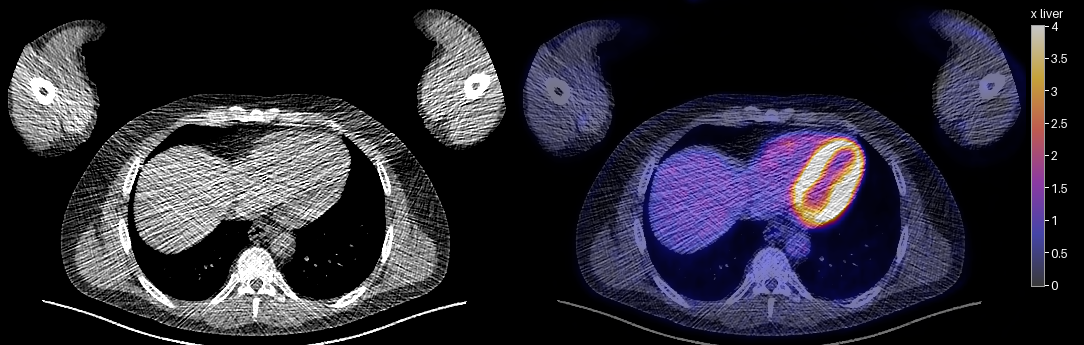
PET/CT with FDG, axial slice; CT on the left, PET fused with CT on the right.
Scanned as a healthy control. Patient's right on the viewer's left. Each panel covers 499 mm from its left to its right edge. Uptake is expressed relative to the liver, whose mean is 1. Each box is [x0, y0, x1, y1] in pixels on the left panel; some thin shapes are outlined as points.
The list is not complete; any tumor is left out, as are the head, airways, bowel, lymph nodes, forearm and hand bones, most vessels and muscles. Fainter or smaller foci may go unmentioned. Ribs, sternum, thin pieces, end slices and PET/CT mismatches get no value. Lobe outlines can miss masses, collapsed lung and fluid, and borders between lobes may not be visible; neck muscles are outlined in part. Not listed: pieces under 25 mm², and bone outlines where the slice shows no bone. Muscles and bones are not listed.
Lower chest and upper abdomen.
Liver [137, 149, 227, 247]: here 1.0 times the whole liver's mean. Left lower lobe [284, 201, 385, 300]: mean uptake 0.3 times the liver's. Right lower lobe outline 135,181 138,181 133,204 136,224 142,237 154,247 171,251 188,247 207,235 220,219 250,222 245,233 247,243 230,262 225,280 208,297 180,300 158,289 146,277 135,258 129,234 129,201: mean uptake 0.3 times the liver's. Right middle lobe at [146, 127, 239, 160] and [221, 153, 230, 161]. The left upper lobe is at [338, 138, 383, 206], mean uptake 0.1 times the liver's. Myocardium, outline 319,139 332,139 344,146 349,156 346,181 326,212 307,221 294,221 288,213 306,211 321,202 339,175 342,162 339,151 332,145 323,145 302,160 282,196 281,207 274,202 277,183 297,151, above 4 times the liver's mean, the top of the scale. Right atrium [237, 174, 270, 209]: mean uptake 1.0 times the liver's. The left ventricle is at [282, 146, 341, 212], mean uptake 2.5 times the liver's. The right ventricle is at [242, 131, 318, 193], mean uptake 1.3 times the liver's. Aorta, [271, 233, 296, 258], mean uptake 0.9 times the liver's. The inferior vena cava is at [234, 207, 254, 218].